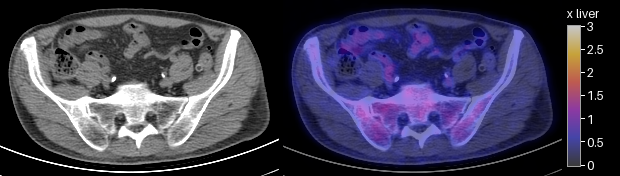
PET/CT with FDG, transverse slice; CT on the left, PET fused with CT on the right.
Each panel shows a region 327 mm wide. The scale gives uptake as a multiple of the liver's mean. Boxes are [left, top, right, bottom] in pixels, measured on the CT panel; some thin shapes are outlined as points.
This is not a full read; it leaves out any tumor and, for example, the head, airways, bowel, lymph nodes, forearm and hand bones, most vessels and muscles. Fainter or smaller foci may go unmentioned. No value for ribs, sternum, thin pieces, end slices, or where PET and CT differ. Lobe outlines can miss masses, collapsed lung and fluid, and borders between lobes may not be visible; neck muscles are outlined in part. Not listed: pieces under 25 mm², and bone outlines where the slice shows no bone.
The slice passes through the pelvis.
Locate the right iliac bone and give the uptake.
Outline 31,37 35,41 38,68 45,85 54,94 69,101 85,97 85,111 105,137 104,149 98,150 85,142 67,114 33,82 28,62 21,50 22,42; about 0.9 x liver.
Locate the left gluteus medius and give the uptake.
Outline 249,53 256,62 258,79 248,98 242,104 201,123 201,118 211,103 241,77; about 0.3 x liver.
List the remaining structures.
Right iliopsoas muscle: [43, 61, 102, 99]; about 0.4 x liver
Right iliac vein: [101, 74, 109, 83]
Left gluteus minimus: outline 239,42 245,45 247,51 242,70 235,82 220,92 232,73; about 0.3 x liver
Right paraspinal muscles: [109, 138, 134, 155]; about 0.4 x liver
Right iliac artery: [102, 66, 109, 72]
Left iliac bone: outline 232,30 236,30 240,36 229,78 209,100 189,136 182,143 171,146 168,143 168,133 183,112 188,99 206,91 219,77; about 0.8 x liver
Right gluteus minimus: [20, 59, 32, 85]
Left gluteus maximus: [186, 111, 244, 150]; about 0.3 x liver
Left psoas muscle: [169, 55, 192, 80]; about 0.3 x liver
Sacrum: [85, 84, 186, 147]; about 0.9 x liver
Left iliac vein: [161, 78, 172, 86]
Right gluteus medius: outline 15,76 19,76 63,113 71,125 66,126 38,117 29,111 16,89; about 0.4 x liver
Left paraspinal muscles: [143, 137, 165, 154]; about 0.3 x liver
Right gluteus maximus: [36, 120, 86, 152]; about 0.3 x liver
Left iliacus muscle: outline 226,37 227,44 215,81 201,92 188,92 186,87 189,83 214,68 219,48; about 0.3 x liver